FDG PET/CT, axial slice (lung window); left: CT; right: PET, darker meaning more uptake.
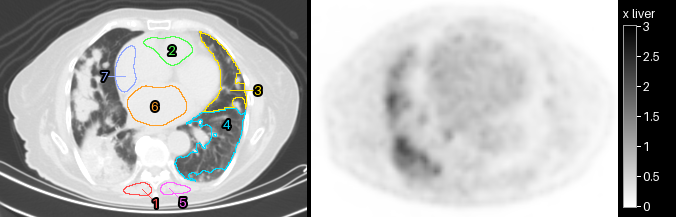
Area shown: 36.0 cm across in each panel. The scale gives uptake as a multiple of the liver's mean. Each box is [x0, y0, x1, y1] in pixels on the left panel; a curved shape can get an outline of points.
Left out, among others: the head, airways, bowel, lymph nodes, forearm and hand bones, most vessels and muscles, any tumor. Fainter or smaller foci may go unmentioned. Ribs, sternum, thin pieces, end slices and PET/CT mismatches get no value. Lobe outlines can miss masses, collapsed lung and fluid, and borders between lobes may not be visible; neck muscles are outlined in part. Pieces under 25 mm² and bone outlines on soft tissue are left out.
Chest.
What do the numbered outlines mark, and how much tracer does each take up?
1: right deep back muscles, mean uptake 0.5 times the liver's
2: right ventricle, mean uptake 0.6 times the liver's
3: left upper lobe, mean uptake 0.2 times the liver's
4: left lower lobe, mean uptake 0.2 times the liver's
5: left deep back muscles, mean uptake 0.4 times the liver's
6: left atrium, mean uptake 0.7 times the liver's
7: right atrium, mean uptake 0.8 times the liver's
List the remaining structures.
Myocardium: [174, 56, 217, 107]
Left ventricle: [180, 69, 205, 100]
Aorta: [137, 53, 159, 78] and [168, 131, 190, 155]; mean uptake 0.7 times the liver's
Left scapula: [252, 129, 263, 142]
Right scapula: [52, 133, 67, 153]
Sternum: [147, 19, 171, 29]
Vertebrae (parts of two levels): [140, 149, 168, 166] and [142, 171, 149, 175] and [161, 171, 168, 175] and [141, 176, 169, 187]
Right ribs: [89, 25, 109, 44] and [69, 58, 75, 71] and [65, 81, 69, 94] and [66, 108, 70, 131] and [75, 151, 94, 184] and [116, 163, 140, 187]
Left ribs: [217, 38, 234, 57] and [243, 75, 249, 85] and [247, 93, 252, 105] and [243, 115, 248, 135] and [213, 158, 235, 185] and [168, 160, 182, 180]
Focal uptake in the chest, right of the midline, at [83, 136, 117, 168]: peak uptake 2.1 times the liver's mean. Focal uptake in the chest, right of the midline, at [75, 92, 88, 115]: peak uptake 2.0 times the liver's mean. Focal uptake in the chest, right of the midline, at [122, 168, 127, 173]: peak uptake 1.6 times the liver's mean.